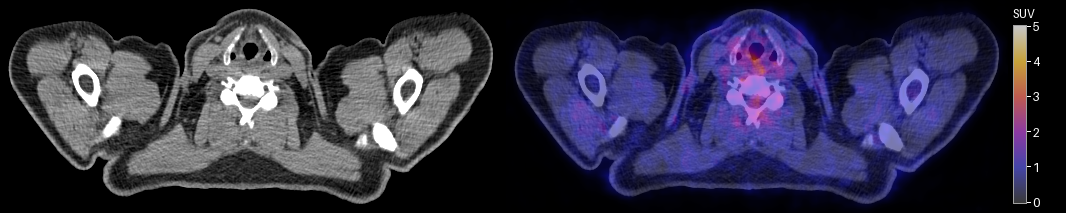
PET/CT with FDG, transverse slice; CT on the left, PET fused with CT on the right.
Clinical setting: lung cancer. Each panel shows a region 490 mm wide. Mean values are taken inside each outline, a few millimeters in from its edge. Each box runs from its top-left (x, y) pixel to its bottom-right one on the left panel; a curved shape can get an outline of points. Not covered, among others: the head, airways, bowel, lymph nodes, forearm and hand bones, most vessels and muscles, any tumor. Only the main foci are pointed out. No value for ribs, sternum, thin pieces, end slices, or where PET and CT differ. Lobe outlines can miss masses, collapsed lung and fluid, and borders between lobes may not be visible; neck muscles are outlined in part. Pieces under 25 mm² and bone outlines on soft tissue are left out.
Middle of the neck.
Left deep back muscles (part) (255, 117) to (275, 144): SUVmean 1.2. The left clavicle is at (356, 134) to (366, 147). Left humerus (393, 69) to (421, 115): SUVmean 1.1. The right humerus is at (73, 64) to (100, 107), SUVmean 0.8. Left scapula, (372, 123) to (397, 151), SUVmean 0.8. Right scapula: (101, 116) to (121, 139). Cervical vertebrae (parts of two levels) (221, 76) to (279, 95) and (223, 90) to (234, 102) and (261, 93) to (275, 107) and (229, 96) to (252, 127): SUVmean 1.5.